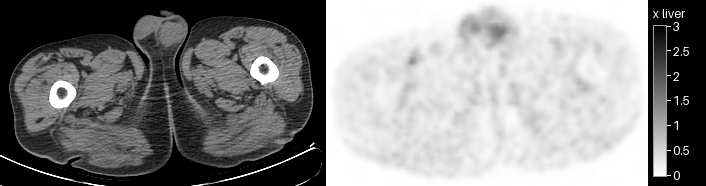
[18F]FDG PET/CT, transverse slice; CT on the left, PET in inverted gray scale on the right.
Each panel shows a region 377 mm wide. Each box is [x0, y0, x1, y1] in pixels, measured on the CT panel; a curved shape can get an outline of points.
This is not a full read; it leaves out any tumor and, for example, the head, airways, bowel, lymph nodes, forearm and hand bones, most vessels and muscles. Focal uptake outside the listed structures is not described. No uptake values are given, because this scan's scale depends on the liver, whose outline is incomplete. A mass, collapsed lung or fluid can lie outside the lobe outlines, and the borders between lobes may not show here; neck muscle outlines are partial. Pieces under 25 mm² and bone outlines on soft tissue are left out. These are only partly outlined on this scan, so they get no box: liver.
Upper thighs.
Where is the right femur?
At [49, 80, 75, 108].
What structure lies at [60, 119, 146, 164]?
Right gluteus maximus.
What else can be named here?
Left gluteus maximus: [211, 98, 279, 149]
Left femur: [251, 56, 278, 83]